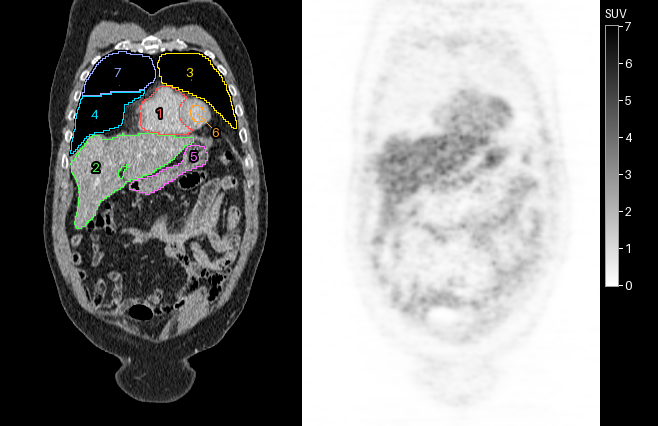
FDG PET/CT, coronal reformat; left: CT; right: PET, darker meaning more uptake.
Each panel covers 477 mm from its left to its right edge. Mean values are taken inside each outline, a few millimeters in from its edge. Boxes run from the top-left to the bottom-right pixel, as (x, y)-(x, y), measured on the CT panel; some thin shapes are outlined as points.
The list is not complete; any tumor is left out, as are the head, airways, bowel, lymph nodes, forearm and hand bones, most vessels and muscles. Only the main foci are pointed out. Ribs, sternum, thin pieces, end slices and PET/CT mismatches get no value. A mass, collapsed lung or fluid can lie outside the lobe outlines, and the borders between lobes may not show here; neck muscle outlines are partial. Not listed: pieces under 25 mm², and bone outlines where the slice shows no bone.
The plane lies in the front part of the trunk.
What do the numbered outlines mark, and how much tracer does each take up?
1: right ventricle, SUVmean 1.8, below the liver
2: liver, SUVmean 2.8
3: left upper lobe, SUVmean 0.4, well below the liver
4: right middle lobe, SUVmean 0.3, well below the liver
5: stomach, SUVmean 2.3; in or next to it: peak SUV 4.8 in this picture
6: left ventricle, SUVmean 2.1, below the liver
7: right upper lobe, SUVmean 0.3, well below the liver
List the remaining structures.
Myocardium: (180, 98)-(212, 128); SUVmean 1.9, below the liver
Sternum: (141, 36)-(161, 52)
Right ribs: (92, 56)-(99, 65) and (81, 71)-(88, 80) and (74, 92)-(81, 100) and (68, 111)-(74, 119) and (65, 131)-(71, 142) and (62, 156)-(67, 166)
Left ribs: (204, 53)-(213, 59) and (217, 66)-(224, 74) and (228, 86)-(235, 95) and (235, 105)-(241, 115) and (239, 129)-(245, 142) and (246, 156)-(251, 160)